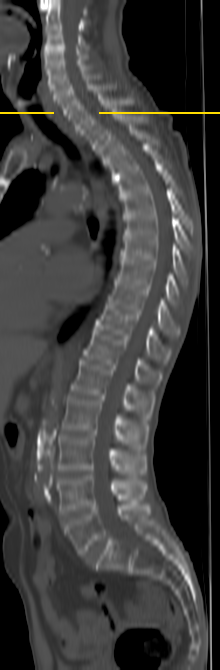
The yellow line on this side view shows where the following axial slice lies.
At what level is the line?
Level: T1.
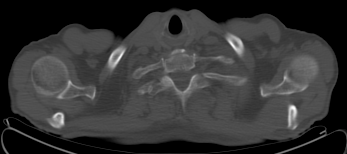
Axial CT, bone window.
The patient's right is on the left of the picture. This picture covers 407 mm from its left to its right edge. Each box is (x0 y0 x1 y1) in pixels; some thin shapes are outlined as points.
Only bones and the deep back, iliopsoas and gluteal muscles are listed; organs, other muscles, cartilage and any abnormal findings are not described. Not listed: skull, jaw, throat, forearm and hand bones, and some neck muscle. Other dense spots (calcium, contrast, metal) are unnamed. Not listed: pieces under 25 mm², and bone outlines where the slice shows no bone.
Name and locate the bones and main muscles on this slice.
| Structure | Location |
|---|---|
| part of C7 | (170 49 183 56) |
| T1 vertebra | (164 55 194 73) and (175 89 187 100) |
| part of T2 | (183 74 210 96) and (148 76 175 95) |
| left 1st rib | (212 56 232 63) |
| left 2nd rib | (203 73 245 85) |
| right 1st rib | (133 60 163 78) |
| right 2nd rib | (139 85 149 93) |
| left clavicle | (227 35 244 57) |
| right clavicle | (107 48 123 71) |
| left humerus | (286 54 318 86) |
| right humerus | (32 55 69 98) |
| left scapula | (261 72 306 96) and (287 103 298 128) |
| right scapula | (56 80 95 98) and (46 112 63 127) |
| left deep back muscles | (188 92 210 119) |
| right deep back muscles | (151 92 177 116) |